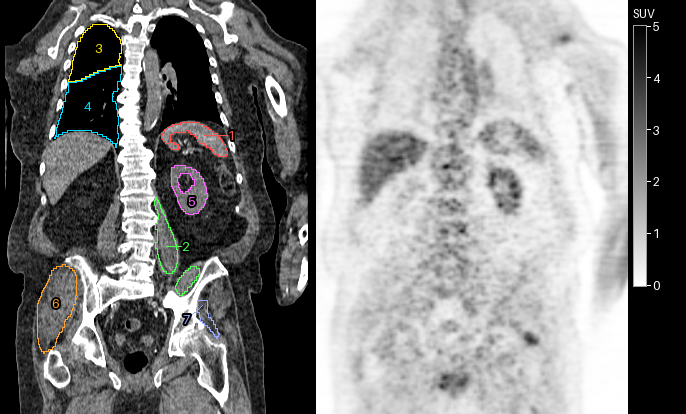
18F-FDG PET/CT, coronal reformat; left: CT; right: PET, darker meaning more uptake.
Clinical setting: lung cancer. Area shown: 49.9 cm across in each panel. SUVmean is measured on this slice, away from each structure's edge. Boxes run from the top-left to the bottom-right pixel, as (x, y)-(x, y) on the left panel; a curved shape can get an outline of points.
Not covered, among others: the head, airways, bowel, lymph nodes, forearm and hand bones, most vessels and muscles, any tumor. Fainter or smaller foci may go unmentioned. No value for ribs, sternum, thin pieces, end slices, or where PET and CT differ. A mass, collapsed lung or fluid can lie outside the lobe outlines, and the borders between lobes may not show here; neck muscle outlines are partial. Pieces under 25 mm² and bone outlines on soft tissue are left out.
The plane lies in the back part of the trunk.
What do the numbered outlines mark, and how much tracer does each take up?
1: spleen, SUVmean 2.1
2: left iliopsoas, SUVmean 1.0
3: right upper lobe, SUVmean 0.8
4: right lower lobe, SUVmean 0.7
5: left kidney, SUVmean 2.7
6: right gluteus medius, SUVmean 1.1
7: left gluteus minimus, SUVmean 1.1
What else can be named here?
Liver: (42, 131)-(109, 203); SUVmean 2.8
Left lower lobe: (160, 81)-(221, 130) and (151, 43)-(168, 65); SUVmean 0.7
Left upper lobe: (151, 17)-(211, 89); SUVmean 0.6
Aorta: (143, 49)-(160, 132); SUVmean 2.2
Portal and splenic vein: (188, 146)-(193, 151) and (197, 148)-(201, 151)
Pulmonary artery: (164, 66)-(174, 80)
Left deep back muscles: (141, 0)-(160, 12); SUVmean 2.0
Right deep back muscles: (112, 0)-(132, 20); SUVmean 1.4
Left gluteus medius: (208, 277)-(234, 334); SUVmean 1.1
Right gluteus minimus: outline (76, 311) (79, 311) (79, 323) (70, 340) (64, 346) (54, 349) (68, 332)
Right psoas: (98, 193)-(118, 256); SUVmean 1.3
Left ilium and acetabulum: outline (212, 257) (217, 257) (227, 274) (210, 280) (201, 288) (196, 300) (195, 316) (203, 324) (203, 327) (201, 331) (188, 332) (182, 336) (179, 341) (184, 350) (182, 355) (171, 355) (169, 357) (169, 337) (171, 336) (174, 321) (174, 311) (167, 304) (169, 292) (173, 292) (179, 298) (187, 294) (196, 284) (204, 269) (205, 262); SUVmean 1.4
Left inferior pubic (ischiopubic) ramus and ischium: (154, 369)-(161, 387)
Right ilium and acetabulum: (65, 255)-(104, 366); SUVmean 1.3
Right ischium: (110, 373)-(120, 389)
Sacrum: (97, 275)-(153, 310) and (164, 292)-(168, 302); SUVmean 1.5
Left femur: (180, 328)-(228, 406); SUVmean 1.0
Right femur: (43, 350)-(69, 387) and (73, 343)-(84, 353); SUVmean 0.6
Left humerus: (265, 75)-(285, 117); SUVmean 0.9
Left scapula: outline (190, 0) (194, 6) (199, 7) (210, 15) (218, 15) (221, 12) (223, 2) (230, 2) (232, 4) (232, 14) (225, 22) (225, 29) (229, 34) (235, 34) (237, 37) (235, 42) (225, 44) (221, 24) (196, 8) (191, 8); SUVmean 1.0
Right scapula: outline (73, 7) (79, 7) (79, 12) (76, 21) (73, 25) (68, 27) (64, 33) (59, 37) (56, 55) (55, 57) (51, 57) (48, 53) (49, 47) (54, 47) (57, 44) (58, 37) (61, 32) (65, 29) (66, 26) (69, 26) (71, 22) (76, 18) (77, 13)
Vertebrae (parts of 17 levels): (133, 4)-(142, 12) and (127, 7)-(159, 23) and outline (118, 21) (122, 24) (131, 24) (129, 35) (132, 37) (138, 37) (140, 35) (143, 22) (145, 22) (144, 35) (146, 40) (127, 38) (129, 32) (121, 27) and (126, 41)-(144, 55) and (124, 54)-(140, 68) and (124, 69)-(140, 81) and (122, 81)-(138, 95) and (120, 97)-(138, 111) and (122, 111)-(139, 125) and (120, 124)-(142, 141) and (118, 139)-(146, 156) and (121, 155)-(152, 173) and (122, 174)-(154, 194) and (121, 197)-(154, 214) and (122, 219)-(156, 239) and (118, 242)-(152, 261) and (108, 262)-(152, 280); SUVmean 2.0
Right ribs: (90, 15)-(118, 25) and (74, 26)-(82, 36) and (121, 36)-(125, 44) and (68, 43)-(74, 53) and (63, 60)-(69, 70) and (61, 81)-(67, 91) and (56, 99)-(61, 111) and (49, 126)-(53, 139) and (39, 163)-(43, 173) and (41, 195)-(44, 203)
Left ribs: (160, 7)-(187, 16) and (148, 24)-(154, 31) and (197, 24)-(203, 33) and (204, 39)-(211, 50) and (209, 58)-(215, 66) and (212, 75)-(217, 83) and (214, 94)-(221, 104) and (220, 112)-(228, 126) and (229, 140)-(234, 151) and (237, 174)-(241, 183) and (236, 206)-(238, 211)